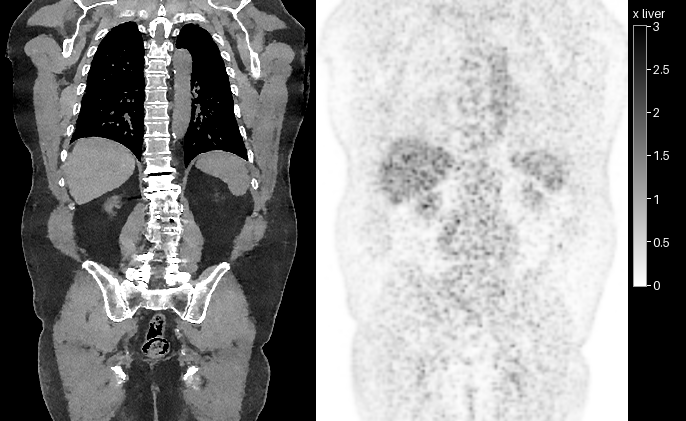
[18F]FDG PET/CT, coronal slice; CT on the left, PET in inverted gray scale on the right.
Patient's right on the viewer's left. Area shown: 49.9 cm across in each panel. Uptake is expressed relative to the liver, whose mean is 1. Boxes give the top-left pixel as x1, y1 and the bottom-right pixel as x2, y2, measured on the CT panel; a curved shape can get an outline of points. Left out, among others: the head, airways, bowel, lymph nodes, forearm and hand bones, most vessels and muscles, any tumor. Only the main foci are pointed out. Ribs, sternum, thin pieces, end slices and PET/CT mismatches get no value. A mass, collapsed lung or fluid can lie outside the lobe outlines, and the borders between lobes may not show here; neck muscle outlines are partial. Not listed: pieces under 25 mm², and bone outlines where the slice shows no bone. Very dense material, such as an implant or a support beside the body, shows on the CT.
The plane lies in the back part of the trunk.
The right kidney is at x1=104 y1=195 x2=118 y2=210. Liver, x1=65 y1=136 x2=134 y2=203, here 1.1 times the whole liver's mean. Left lower lobe x1=184 y1=67 x2=247 y2=165: mean uptake 0.4 times the liver's. The right lower lobe is at x1=71 y1=71 x2=143 y2=159, mean uptake 0.4 times the liver's. Left upper lobe, x1=177 y1=24 x2=229 y2=88, mean uptake 0.3 times the liver's. The right upper lobe is at x1=86 y1=21 x2=143 y2=89, mean uptake 0.3 times the liver's. Spleen, x1=196 y1=151 x2=249 y2=194, mean uptake 0.8 times the liver's. Aorta x1=172 y1=49 x2=191 y2=136: mean uptake 0.8 times the liver's. Left deep back muscles, x1=166 y1=0 x2=184 y2=18, mean uptake 0.5 times the liver's. The right deep back muscles are at x1=139 y1=0 x2=157 y2=20, mean uptake 0.4 times the liver's. Left gluteus maximus x1=185 y1=327 x2=252 y2=420: mean uptake 0.3 times the liver's. Right gluteus maximus x1=55 y1=321 x2=121 y2=420: mean uptake 0.3 times the liver's. The left gluteus medius is at x1=206 y1=272 x2=243 y2=346, mean uptake 0.3 times the liver's. Right gluteus medius, x1=62 y1=270 x2=104 y2=340, mean uptake 0.3 times the liver's. Left psoas x1=182 y1=200 x2=201 y2=269: mean uptake 0.6 times the liver's. Left iliopsoas: x1=200 y1=272 x2=206 y2=279. Right psoas x1=120 y1=204 x2=144 y2=261: mean uptake 0.8 times the liver's. The left ilium is at outline 222,261 228,262 229,266 210,292 203,319 197,323 186,320 184,317 192,301 194,287 205,280, mean uptake 0.4 times the liver's. The left ischium is at x1=183 y1=366 x2=196 y2=379. Right ilium x1=82 y1=260 x2=127 y2=320: mean uptake 0.5 times the liver's. Right ischium: x1=112 y1=366 x2=125 y2=380. Sacrum, x1=119 y1=280 x2=193 y2=318, mean uptake 0.6 times the liver's. Left scapula, outline 208,0 217,6 218,4 219,6 229,7 237,6 241,0 249,0 237,10 235,15 247,32 249,46 256,52 259,62 258,76 252,75 250,50 244,30 229,9 212,5, mean uptake 0.3 times the liver's. Right scapula outline 75,0 80,0 86,5 94,2 101,3 89,6 80,17 70,53 65,58 63,56 63,40 69,39 75,33 77,21 83,13 82,7 and x1=103 y1=0 x2=114 y2=3: mean uptake 0.4 times the liver's. Vertebrae (parts of 17 levels) x1=158 y1=4 x2=165 y2=13 and x1=140 y1=10 x2=146 y2=16 and x1=173 y1=12 x2=183 y2=20 and x1=149 y1=16 x2=171 y2=26 and x1=147 y1=25 x2=154 y2=35 and x1=165 y1=26 x2=169 y2=35 and x1=147 y1=42 x2=168 y2=56 and x1=146 y1=59 x2=167 y2=71 and x1=146 y1=74 x2=167 y2=86 and x1=144 y1=89 x2=167 y2=103 and x1=144 y1=104 x2=167 y2=118 and x1=144 y1=120 x2=168 y2=135 and x1=144 y1=137 x2=169 y2=153 and x1=144 y1=156 x2=174 y2=171 and x1=144 y1=175 x2=179 y2=189 and x1=145 y1=187 x2=179 y2=209 and x1=147 y1=210 x2=181 y2=228 and x1=145 y1=229 x2=179 y2=250 and x1=147 y1=250 x2=159 y2=260 and x1=166 y1=250 x2=174 y2=264 and x1=126 y1=262 x2=148 y2=281 and x1=165 y1=265 x2=189 y2=280: mean uptake 0.6 times the liver's. Right ribs: x1=138 y1=25 x2=145 y2=31 and x1=96 y1=30 x2=107 y2=39 and x1=144 y1=42 x2=148 y2=48 and x1=87 y1=46 x2=95 y2=55 and x1=145 y1=56 x2=146 y2=63 and x1=82 y1=64 x2=89 y2=75 and x1=77 y1=82 x2=84 y2=94 and x1=73 y1=102 x2=79 y2=114 and x1=68 y1=125 x2=72 y2=135 and x1=61 y1=150 x2=65 y2=160 and x1=59 y1=177 x2=62 y2=185 and x1=69 y1=205 x2=73 y2=209. Left ribs: x1=184 y1=14 x2=203 y2=20 and x1=173 y1=30 x2=178 y2=35 and x1=212 y1=34 x2=222 y2=44 and x1=168 y1=42 x2=171 y2=50 and x1=220 y1=51 x2=229 y2=60 and x1=226 y1=67 x2=234 y2=76 and x1=230 y1=85 x2=236 y2=94 and x1=233 y1=105 x2=239 y2=116 and x1=239 y1=126 x2=246 y2=139 and x1=247 y1=151 x2=252 y2=161 and x1=251 y1=179 x2=257 y2=188.